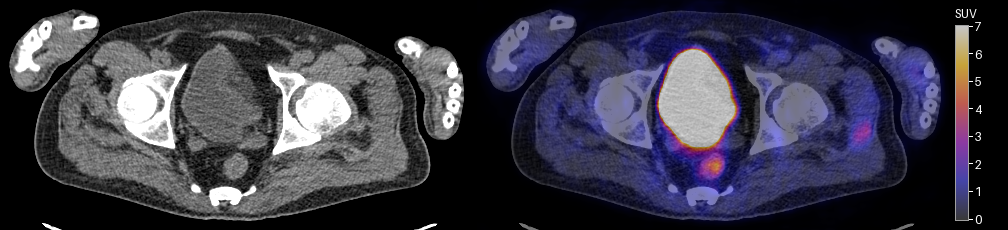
PET/CT with FDG, axial view; CT on the left, PET fused with CT on the right.
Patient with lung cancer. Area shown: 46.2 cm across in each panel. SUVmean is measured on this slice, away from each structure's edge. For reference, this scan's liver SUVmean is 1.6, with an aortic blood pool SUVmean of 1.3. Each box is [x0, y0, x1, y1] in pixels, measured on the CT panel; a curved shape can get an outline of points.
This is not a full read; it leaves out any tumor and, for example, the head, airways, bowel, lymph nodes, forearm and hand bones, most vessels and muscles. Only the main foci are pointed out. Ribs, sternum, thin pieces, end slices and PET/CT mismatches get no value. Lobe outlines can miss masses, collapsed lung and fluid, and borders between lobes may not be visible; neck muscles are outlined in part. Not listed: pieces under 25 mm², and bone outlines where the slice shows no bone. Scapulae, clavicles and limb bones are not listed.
Pelvis.
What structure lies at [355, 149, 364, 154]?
Left gluteus medius.
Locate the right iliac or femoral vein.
At [159, 52, 171, 65].
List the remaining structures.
Right gluteus minimus: outline 95,95 98,95 109,116 123,127 126,134 122,134 91,111 91,103 95,100
Left gluteus maximus: [250, 149, 403, 206]; SUVmean 0.7
Sacrum: [210, 186, 255, 205] and [191, 185, 199, 191]; SUVmean 0.9
Right iliac or femoral artery: [150, 49, 160, 59]
Left iliopsoas: [305, 52, 349, 80]; SUVmean 0.5
Left hip bone: outline 268,66 279,73 299,74 305,80 305,84 293,92 288,107 297,119 319,132 319,141 272,154 282,134 283,94 269,76; SUVmean 0.8
Left iliac or femoral artery: [302, 50, 314, 62]
Right hip bone: [124, 65, 185, 148]; SUVmean 0.7
Right gluteus medius: [61, 90, 109, 143]; SUVmean 0.7
Right gluteus maximus: outline 65,137 105,151 134,154 155,161 174,172 194,197 189,202 178,202 126,177 87,173 65,153; SUVmean 0.6
Right iliopsoas: [107, 44, 154, 71]; SUVmean 0.4
Left iliac or femoral vein: [288, 52, 301, 68]
Left gluteus minimus: [350, 118, 361, 131]
Further areas of uptake in the abdomen or pelvis: [180, 49, 259, 149] and [232, 161, 242, 171]; highest among them: peak above SUV 7, the top of the scale.